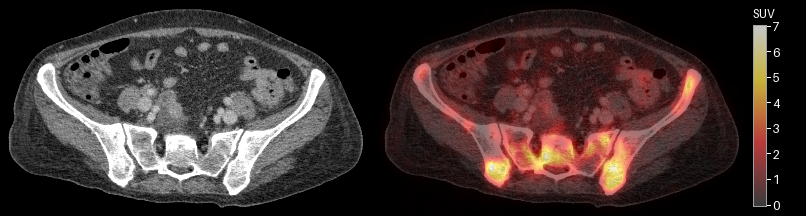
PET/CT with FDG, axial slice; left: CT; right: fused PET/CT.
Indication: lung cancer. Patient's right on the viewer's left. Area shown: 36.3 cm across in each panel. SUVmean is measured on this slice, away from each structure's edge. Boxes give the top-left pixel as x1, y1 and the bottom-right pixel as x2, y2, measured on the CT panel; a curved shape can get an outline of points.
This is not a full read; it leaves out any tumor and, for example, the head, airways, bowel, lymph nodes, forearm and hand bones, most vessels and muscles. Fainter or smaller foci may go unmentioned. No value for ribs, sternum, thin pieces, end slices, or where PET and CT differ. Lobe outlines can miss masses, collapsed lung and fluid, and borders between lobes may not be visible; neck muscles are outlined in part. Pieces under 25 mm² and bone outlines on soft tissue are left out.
Pelvic level.
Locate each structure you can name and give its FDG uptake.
The left iliac artery is at x1=224 y1=97 x2=230 y2=104. The right iliac artery is at x1=145 y1=88 x2=155 y2=95. The left iliac vein is at x1=222 y1=110 x2=237 y2=124. Right iliac vein: x1=139 y1=97 x2=152 y2=110. Left deep back muscles, x1=184 y1=177 x2=217 y2=193, SUVmean about 0.6. Right deep back muscles x1=136 y1=173 x2=175 y2=192: SUVmean about 0.9. Left gluteus maximus, x1=254 y1=159 x2=292 y2=182, SUVmean about 0.3. Left gluteus medius, outline 324,94 329,99 329,115 323,129 274,164 256,169 259,157 271,143 307,116, SUVmean about 0.5. Right gluteus medius outline 37,96 44,97 65,116 83,126 100,145 106,162 99,164 54,135 37,107: SUVmean about 0.6. The left iliacus is at outline 304,91 303,101 298,109 283,121 264,129 250,127 254,120 263,119 292,105, SUVmean about 0.9. Left psoas x1=230 y1=96 x2=253 y2=119: SUVmean about 0.7. The right psoas is at x1=118 y1=88 x2=141 y2=110, SUVmean about 0.8. The right iliacus is at outline 71,100 90,106 94,110 101,111 115,119 107,122 91,118 77,109. Left ilium outline 314,70 319,70 325,78 310,111 271,138 251,165 247,186 237,193 229,192 223,182 228,165 238,155 243,135 246,131 270,130 293,115 308,95: SUVmean about 3.6. Right ilium, outline 46,64 53,67 59,94 77,112 97,124 121,125 124,133 122,147 133,164 131,178 124,186 109,178 108,158 93,131 63,111 42,91 37,83 37,73, SUVmean about 2.4. The sacrum is at x1=125 y1=125 x2=241 y2=178, SUVmean about 2.8.